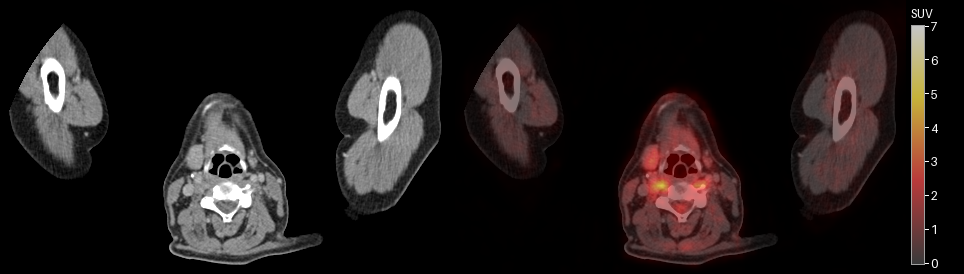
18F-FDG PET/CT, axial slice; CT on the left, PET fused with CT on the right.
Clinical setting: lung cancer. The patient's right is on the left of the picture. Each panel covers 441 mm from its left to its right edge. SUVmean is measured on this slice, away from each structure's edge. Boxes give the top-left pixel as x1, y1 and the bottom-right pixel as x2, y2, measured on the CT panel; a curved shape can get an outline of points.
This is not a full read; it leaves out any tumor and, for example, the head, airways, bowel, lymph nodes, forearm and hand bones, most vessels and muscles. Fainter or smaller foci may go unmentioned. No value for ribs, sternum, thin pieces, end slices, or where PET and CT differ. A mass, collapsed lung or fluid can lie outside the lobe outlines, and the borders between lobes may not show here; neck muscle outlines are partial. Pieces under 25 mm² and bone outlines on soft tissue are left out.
The slice passes through the middle of the neck.
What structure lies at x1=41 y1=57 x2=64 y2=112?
Right humerus, SUVmean about 0.6.
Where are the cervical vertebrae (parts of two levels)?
At x1=213 y1=184 x2=252 y2=205 and x1=202 y1=197 x2=212 y2=202 and x1=201 y1=201 x2=235 y2=222.
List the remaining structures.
Left humerus: x1=378 y1=75 x2=400 y2=142; SUVmean about 0.7
A focus of increased uptake lies in the middle of the neck, right of the midline, next to the spine, at x1=196 y1=179 x2=213 y2=191; peak SUV 4.9 in this picture. A focus of increased uptake lies in the middle of the neck, left of the midline, next to the spine, at x1=238 y1=181 x2=251 y2=188; peak SUV 3.6 in this picture. At the edge of a vertebra, degenerative change or muscle can take up FDG; infection, inflammation or a tumor can look the same.